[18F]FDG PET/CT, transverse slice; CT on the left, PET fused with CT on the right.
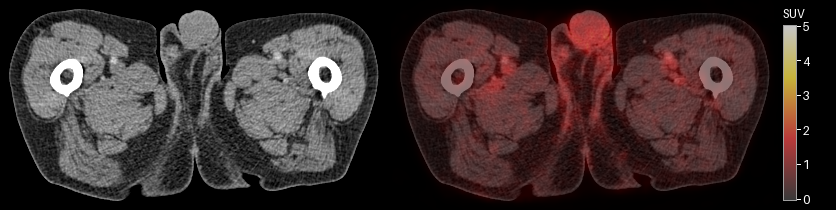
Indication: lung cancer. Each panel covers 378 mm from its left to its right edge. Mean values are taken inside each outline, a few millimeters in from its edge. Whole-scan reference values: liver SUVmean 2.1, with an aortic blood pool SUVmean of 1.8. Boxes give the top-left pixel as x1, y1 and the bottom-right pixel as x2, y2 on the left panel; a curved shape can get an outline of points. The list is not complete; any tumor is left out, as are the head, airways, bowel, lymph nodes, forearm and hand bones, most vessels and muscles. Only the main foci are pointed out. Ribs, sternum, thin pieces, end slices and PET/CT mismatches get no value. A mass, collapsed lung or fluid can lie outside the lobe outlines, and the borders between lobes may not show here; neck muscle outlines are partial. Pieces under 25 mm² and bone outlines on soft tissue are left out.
Upper thighs.
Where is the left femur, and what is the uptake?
At x1=308 y1=56 x2=341 y2=95; mean SUV 0.4.
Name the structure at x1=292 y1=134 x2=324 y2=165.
Left gluteus maximus, mean SUV 0.5.
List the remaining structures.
Right femur: x1=50 y1=58 x2=82 y2=95; mean SUV 0.6
Right gluteus maximus: x1=59 y1=128 x2=117 y2=181; mean SUV 0.5